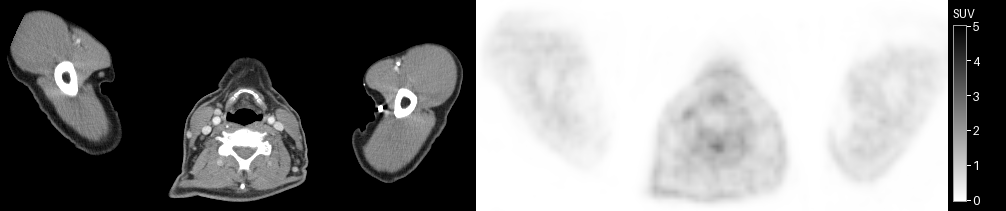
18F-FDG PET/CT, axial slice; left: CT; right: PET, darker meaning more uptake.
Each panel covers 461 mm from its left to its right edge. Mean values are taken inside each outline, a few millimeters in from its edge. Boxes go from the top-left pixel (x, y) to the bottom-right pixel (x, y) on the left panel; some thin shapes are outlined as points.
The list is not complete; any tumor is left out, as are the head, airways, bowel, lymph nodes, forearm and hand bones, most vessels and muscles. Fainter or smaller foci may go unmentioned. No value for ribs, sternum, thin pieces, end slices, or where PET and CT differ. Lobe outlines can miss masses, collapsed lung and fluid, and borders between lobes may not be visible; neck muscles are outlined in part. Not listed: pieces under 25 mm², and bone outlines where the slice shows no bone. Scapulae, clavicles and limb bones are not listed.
Level of the middle cervical spine.
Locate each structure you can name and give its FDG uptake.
Cervical vertebra: (217, 130) to (270, 169); SUVmean 1.6